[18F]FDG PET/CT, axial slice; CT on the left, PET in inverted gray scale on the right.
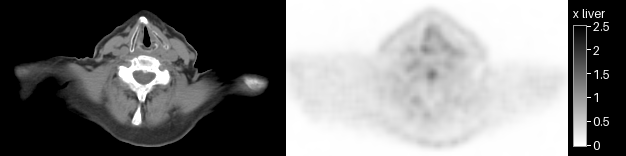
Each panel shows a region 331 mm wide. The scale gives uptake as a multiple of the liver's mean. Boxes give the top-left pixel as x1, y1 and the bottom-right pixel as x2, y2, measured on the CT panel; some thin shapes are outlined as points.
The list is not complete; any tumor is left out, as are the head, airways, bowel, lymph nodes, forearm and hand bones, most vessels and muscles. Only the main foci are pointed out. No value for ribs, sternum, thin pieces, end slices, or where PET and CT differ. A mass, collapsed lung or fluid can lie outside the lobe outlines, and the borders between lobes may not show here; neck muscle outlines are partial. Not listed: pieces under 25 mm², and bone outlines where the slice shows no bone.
The slice passes through the middle of the neck.
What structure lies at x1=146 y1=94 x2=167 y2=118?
Left deep back muscles (part), mean uptake 0.5 times the liver's.
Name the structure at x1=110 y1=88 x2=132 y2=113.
Right deep back muscles (part), mean uptake 0.6 times the liver's.
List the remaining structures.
Vertebrae (parts of four levels): x1=137 y1=56 x2=157 y2=65 and outline 133,59 148,66 158,62 161,65 157,68 162,72 167,71 168,81 151,84 156,77 153,71 135,69 130,74 121,73 119,68 123,65 129,68 and outline 119,72 123,75 131,75 140,85 151,85 143,101 139,100 137,93 120,76 and x1=132 y1=108 x2=140 y2=124